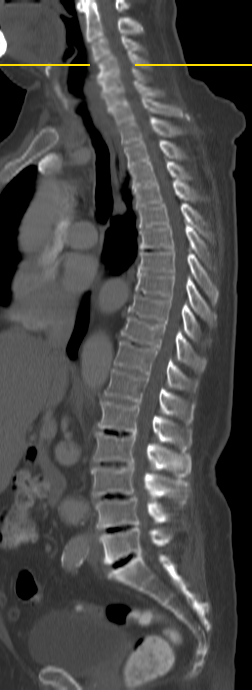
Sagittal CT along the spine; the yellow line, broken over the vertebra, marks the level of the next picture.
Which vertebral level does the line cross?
The line runs through the body of C4.
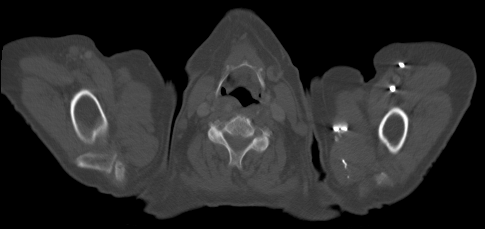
Transverse CT slice, bone window.
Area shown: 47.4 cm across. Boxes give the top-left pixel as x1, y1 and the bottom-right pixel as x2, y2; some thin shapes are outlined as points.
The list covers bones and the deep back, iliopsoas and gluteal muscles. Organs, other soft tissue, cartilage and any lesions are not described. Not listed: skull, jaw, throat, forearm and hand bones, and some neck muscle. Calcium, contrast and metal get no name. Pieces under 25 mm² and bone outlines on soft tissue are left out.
| Structure | Location |
|---|---|
| C4 | outline 237,115 248,118 254,129 250,136 222,132 223,139 234,152 268,140 267,148 262,151 249,148 240,160 240,168 229,165 229,150 208,136 211,123 217,120 225,123 and x1=260 y1=127 x2=271 y2=136 |
| part of C5 | x1=251 y1=134 x2=267 y2=143 |
| right clavicle | x1=113 y1=160 x2=125 y2=181 |
| left humerus | x1=378 y1=106 x2=408 y2=155 |
| right humerus | x1=70 y1=88 x2=108 y2=148 |
| left scapula | x1=376 y1=173 x2=389 y2=183 |
| right scapula | x1=76 y1=147 x2=116 y2=172 |